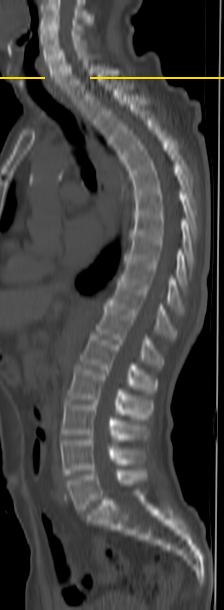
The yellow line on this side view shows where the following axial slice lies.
Level: C7.
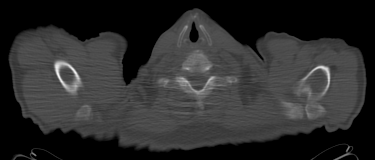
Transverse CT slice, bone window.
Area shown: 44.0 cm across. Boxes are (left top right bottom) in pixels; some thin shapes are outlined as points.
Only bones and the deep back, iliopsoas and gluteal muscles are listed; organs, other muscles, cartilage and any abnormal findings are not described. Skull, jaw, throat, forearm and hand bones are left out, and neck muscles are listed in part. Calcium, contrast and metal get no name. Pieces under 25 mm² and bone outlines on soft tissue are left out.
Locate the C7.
At (182 54 212 71).
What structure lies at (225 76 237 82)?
Left rib 1.
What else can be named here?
Left clavicle: (284 103 302 116)
Right humerus: (54 60 82 95)
Left humerus: (295 65 330 101)
Right rib 1: (157 78 170 84)
Left scapula: (304 102 323 116)
Right scapula: (77 106 88 115)
Part of T1: outline 211,76 226,77 229,85 212,88 199,100 201,105 191,92 164,86 167,80 183,77 198,91
Left paraspinal muscles: (206 92 223 118)
Right paraspinal muscles: (169 92 191 117)